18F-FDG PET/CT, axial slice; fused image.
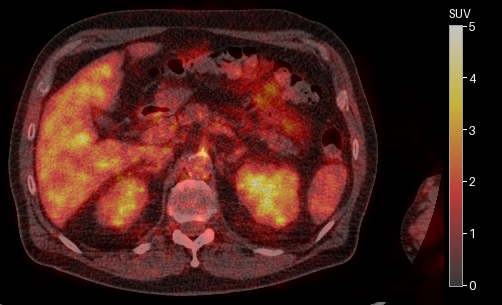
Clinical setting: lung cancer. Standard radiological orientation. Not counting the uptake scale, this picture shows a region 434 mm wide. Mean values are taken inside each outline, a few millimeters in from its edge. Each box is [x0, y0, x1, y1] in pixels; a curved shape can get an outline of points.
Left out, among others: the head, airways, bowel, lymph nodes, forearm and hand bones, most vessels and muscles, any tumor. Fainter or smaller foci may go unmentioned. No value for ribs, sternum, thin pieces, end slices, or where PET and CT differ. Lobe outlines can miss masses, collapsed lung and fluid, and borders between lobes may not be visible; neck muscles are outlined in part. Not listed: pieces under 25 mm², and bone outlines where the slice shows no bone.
Abdomen.
Left adrenal at [226, 146, 246, 161]. Right adrenal: [140, 165, 162, 173]. Gallbladder at [96, 114, 109, 125]. Left kidney, [236, 163, 299, 227], mean SUV 2.9. The right kidney is at [95, 179, 148, 225], mean SUV 2.5. Liver [35, 51, 146, 225] and [129, 42, 160, 58]: mean SUV 2.4. Pancreas [178, 103, 223, 124] and [253, 131, 297, 155]: mean SUV 1.3. Spleen, [307, 165, 346, 224], mean SUV 1.7. Stomach with its contents, [153, 88, 191, 113], mean SUV 1.1. Aorta, [186, 153, 212, 178], mean SUV 1.9. IVC [143, 146, 172, 164]: mean SUV 2.0. The portal or splenic vein is at [141, 125, 174, 142] and [212, 123, 234, 136], mean SUV 1.8. The left paraspinal muscles are at [203, 245, 279, 276], mean SUV 0.6. Right paraspinal muscles, [107, 246, 185, 276], mean SUV 0.7. Vertebrae (parts of two levels): [173, 180, 208, 192] and [181, 216, 199, 221] and [206, 228, 214, 241] and [173, 230, 180, 241] and outline 204,233 208,236 209,241 195,250 197,265 192,265 192,248 180,244 178,237 182,234 194,242. The right ribs are at [38, 82, 46, 92] and [29, 123, 34, 138] and [27, 176, 34, 193] and [59, 234, 80, 252] and [133, 244, 150, 253]. Left ribs: [337, 98, 348, 108] and [353, 139, 357, 158] and [317, 220, 334, 241] and [255, 248, 283, 255].
Increased uptake in or close to the left kidney lies at [251, 179, 270, 191]; SUV up to 4.4 here.